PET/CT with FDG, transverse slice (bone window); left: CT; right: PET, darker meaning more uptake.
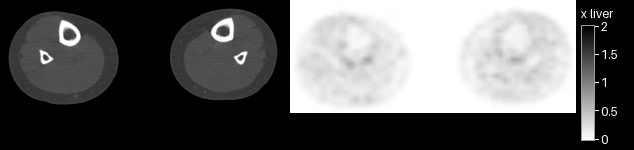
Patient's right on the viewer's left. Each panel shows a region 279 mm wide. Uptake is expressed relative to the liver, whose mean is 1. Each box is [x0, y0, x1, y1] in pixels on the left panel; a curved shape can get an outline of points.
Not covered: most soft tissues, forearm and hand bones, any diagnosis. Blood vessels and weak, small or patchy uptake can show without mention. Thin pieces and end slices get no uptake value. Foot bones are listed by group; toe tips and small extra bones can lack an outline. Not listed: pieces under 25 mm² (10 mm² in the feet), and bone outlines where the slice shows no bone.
The slice passes through the lower legs.
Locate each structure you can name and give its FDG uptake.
[{"structure": "left fibula", "location": "[234, 50, 247, 64]"}, {"structure": "right fibula", "location": "[39, 49, 52, 64]"}, {"structure": "left tibia", "location": "[211, 17, 234, 43]", "uptake": "mean uptake 0.1 times the liver's"}, {"structure": "right tibia", "location": "[58, 19, 80, 47]", "uptake": "mean uptake 0.1 times the liver's"}]